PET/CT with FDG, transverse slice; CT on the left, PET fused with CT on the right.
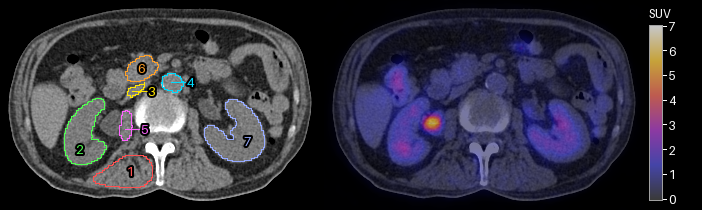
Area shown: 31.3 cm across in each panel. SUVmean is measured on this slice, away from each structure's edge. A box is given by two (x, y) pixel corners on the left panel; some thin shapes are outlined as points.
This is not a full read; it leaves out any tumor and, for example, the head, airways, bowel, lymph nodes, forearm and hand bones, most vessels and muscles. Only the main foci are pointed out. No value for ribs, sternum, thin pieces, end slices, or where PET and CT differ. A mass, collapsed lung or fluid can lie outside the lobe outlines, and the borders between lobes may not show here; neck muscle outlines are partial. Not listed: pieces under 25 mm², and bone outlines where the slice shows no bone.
The slice passes through the abdomen.
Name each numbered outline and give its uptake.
1: right deep back muscles, SUVmean 0.5
2: right kidney, SUVmean 1.8
3: inferior vena cava
4: aorta, SUVmean 0.8
5: right psoas, SUVmean 0.6
6: pancreas, SUVmean 0.8
7: left kidney, SUVmean 1.6
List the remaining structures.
Liver: (31, 84)-(67, 147); SUVmean 0.9
Left deep back muscles: (167, 151)-(226, 189); SUVmean 0.5
Left psoas: (190, 111)-(200, 140)
Vertebra: outline (141, 105) (144, 107) (146, 116) (144, 121) (148, 125) (172, 127) (183, 118) (180, 129) (141, 129) (136, 123) (136, 113) and outline (148, 142) (154, 144) (158, 151) (168, 142) (174, 145) (174, 150) (164, 156) (161, 184) (156, 183) (158, 176) (155, 158) (151, 152) (145, 150)
Left rib: (290, 125)-(294, 134)
Increased uptake in or close to the right kidney lies at (101, 117)-(115, 128); peak SUV 6.1 in this picture.